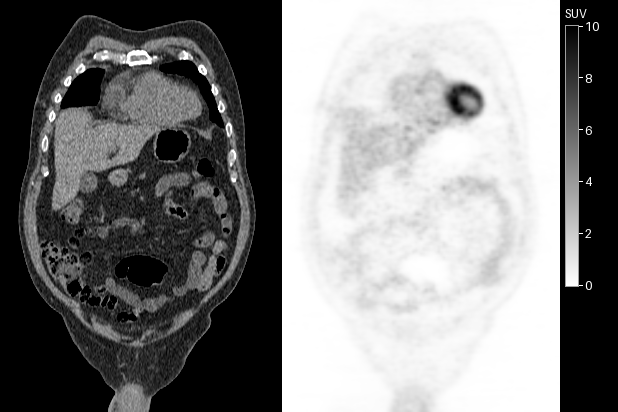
PET/CT with FDG, coronal slice; left: CT; right: PET, darker meaning more uptake.
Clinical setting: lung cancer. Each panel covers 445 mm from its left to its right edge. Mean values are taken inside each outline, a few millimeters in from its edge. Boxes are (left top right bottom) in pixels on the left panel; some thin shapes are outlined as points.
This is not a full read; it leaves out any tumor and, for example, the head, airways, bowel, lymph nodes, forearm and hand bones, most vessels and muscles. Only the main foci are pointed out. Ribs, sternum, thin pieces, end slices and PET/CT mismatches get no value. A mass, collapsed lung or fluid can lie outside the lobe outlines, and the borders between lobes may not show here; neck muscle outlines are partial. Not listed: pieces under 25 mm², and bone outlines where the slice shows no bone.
The plane lies in the front part of the trunk.
The gallbladder is at (79 172 96 192), mean SUV 1.4. Liver, (51 109 160 209), mean SUV 1.9. Middle lobe of the right lung (60 71 101 108): mean SUV 0.5. Upper lobe of the left lung, outline 185,60 195,66 197,72 209,84 209,91 213,97 222,126 210,119 210,109 207,101 195,81 183,74 165,72 160,68 167,64 175,64, mean SUV 0.3. Upper lobe of the right lung: (83 69 101 74). Pancreas at (138 172 145 177). The stomach with its contents is at (153 127 190 162) and (110 169 127 184), mean SUV 0.1. The heart muscle is at (163 86 202 121), mean SUV 7.9. Right atrium at (105 90 117 106). Left ventricle (175 94 197 115): mean SUV 5.2. The right ventricle is at (122 71 178 124), mean SUV 2.2. Portal or splenic vein: (110 148 115 151). Sternum at (126 51 150 65). Right ribs at (76 64 83 72) and (65 77 70 85) and (55 94 59 102) and (49 110 54 121) and (41 135 47 149). The left ribs are at (183 52 191 59) and (198 66 205 74) and (212 84 216 95) and (218 101 223 111) and (226 124 231 136) and (231 150 234 154).